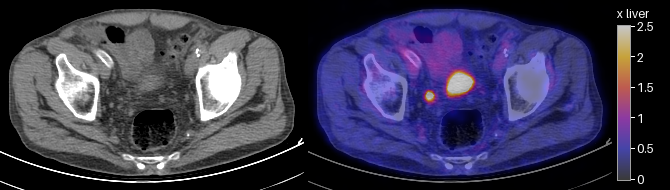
PET/CT with FDG, axial view; CT on the left, PET fused with CT on the right.
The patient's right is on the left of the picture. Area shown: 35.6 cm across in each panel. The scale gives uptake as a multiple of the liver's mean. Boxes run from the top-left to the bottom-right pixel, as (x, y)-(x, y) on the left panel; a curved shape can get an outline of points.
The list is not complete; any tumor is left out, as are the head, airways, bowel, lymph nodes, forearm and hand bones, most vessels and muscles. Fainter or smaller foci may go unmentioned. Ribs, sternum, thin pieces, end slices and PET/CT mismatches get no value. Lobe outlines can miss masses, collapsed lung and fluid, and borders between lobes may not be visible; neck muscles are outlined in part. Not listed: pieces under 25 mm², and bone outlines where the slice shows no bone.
Pelvic level.
Left external iliac or femoral artery: (195, 45)-(205, 56). Right external iliac artery: (96, 50)-(112, 66). Left external iliac vein: (185, 55)-(197, 75). The right external iliac vein is at (99, 64)-(109, 78). The left gluteus maximus is at outline (276, 107) (282, 115) (282, 126) (276, 133) (223, 149) (196, 161) (185, 160) (186, 154) (197, 144) (226, 129) (256, 121), mean uptake 0.4 times the liver's. The right gluteus maximus is at outline (24, 114) (35, 117) (75, 139) (99, 145) (119, 157) (122, 163) (43, 146) (27, 134), mean uptake 0.5 times the liver's. Left gluteus medius (252, 51)-(276, 113): mean uptake 0.4 times the liver's. Right gluteus medius (14, 58)-(43, 117): mean uptake 0.5 times the liver's. Left gluteus minimus, (235, 51)-(258, 109), mean uptake 0.4 times the liver's. The right gluteus minimus is at outline (38, 55) (46, 59) (50, 83) (67, 108) (68, 114) (52, 107) (38, 89) (35, 79) (35, 58), mean uptake 0.5 times the liver's. Left iliopsoas, (201, 32)-(243, 63), mean uptake 0.3 times the liver's. Right iliopsoas (49, 41)-(96, 75): mean uptake 0.5 times the liver's. Left ilium and acetabulum (196, 52)-(240, 120): mean uptake 0.3 times the liver's. The right ilium and acetabulum are at (55, 54)-(98, 120), mean uptake 0.5 times the liver's. The sacrum is at (123, 152)-(178, 168).
There is increased uptake outside the named organs at (118, 91)-(125, 99) (peak above 2.5 times the liver's mean, the top of the scale). Uptake is also increased at (139, 72)-(165, 94) (peak above 2.5 times the liver's mean, the top of the scale).